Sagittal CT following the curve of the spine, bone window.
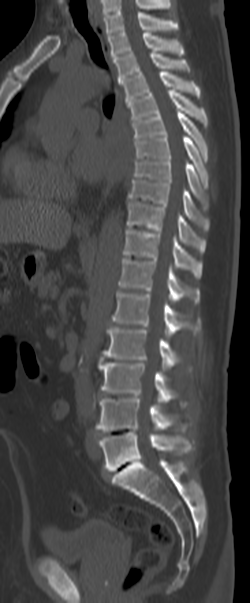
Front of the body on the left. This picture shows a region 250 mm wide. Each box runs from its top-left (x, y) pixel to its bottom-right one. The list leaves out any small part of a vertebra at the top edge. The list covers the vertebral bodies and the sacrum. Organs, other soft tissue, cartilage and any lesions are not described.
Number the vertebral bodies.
C7 at (102, 0) to (121, 11) (only partly shown). The T1 vertebra is at (105, 14) to (122, 32). The T2 vertebra is at (109, 35) to (127, 53). The T3 vertebra is at (115, 55) to (137, 77). T4: (123, 77) to (147, 98). T5 at (130, 96) to (156, 118). The T6 vertebra is at (135, 117) to (163, 137). T7 at (137, 138) to (170, 158). T8: (137, 162) to (170, 179). T9 at (131, 183) to (168, 203). The T10 vertebra is at (128, 204) to (163, 229). T11 at (124, 231) to (159, 257). T12: (120, 261) to (155, 289). L1 at (115, 294) to (148, 323). L2 at (109, 330) to (145, 359). L3: (105, 363) to (142, 392). L4: (100, 399) to (138, 431). The L5 vertebra is at (100, 434) to (138, 467). Sacrum and coccyx at (112, 459) to (205, 593).